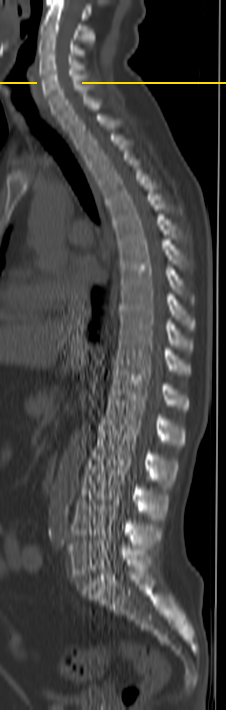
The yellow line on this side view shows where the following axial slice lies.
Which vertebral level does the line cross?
The line crosses the C5 vertebral body.
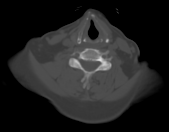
CT, axial slice, bone window.
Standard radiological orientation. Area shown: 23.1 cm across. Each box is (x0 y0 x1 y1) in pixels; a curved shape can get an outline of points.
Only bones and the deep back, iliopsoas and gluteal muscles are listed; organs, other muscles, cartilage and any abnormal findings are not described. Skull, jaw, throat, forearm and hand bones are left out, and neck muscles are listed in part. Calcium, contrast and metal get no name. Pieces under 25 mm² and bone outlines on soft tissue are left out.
C5 vertebra at outline 85,49 95,49 102,53 107,51 101,57 111,58 108,69 97,70 88,77 87,87 82,81 84,72 72,66 79,66 91,72 101,62 82,59 78,52 72,54. The part of C6 is at (69 58 80 66).